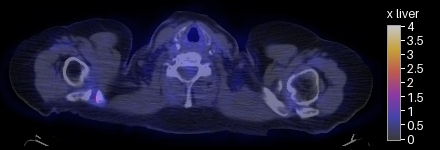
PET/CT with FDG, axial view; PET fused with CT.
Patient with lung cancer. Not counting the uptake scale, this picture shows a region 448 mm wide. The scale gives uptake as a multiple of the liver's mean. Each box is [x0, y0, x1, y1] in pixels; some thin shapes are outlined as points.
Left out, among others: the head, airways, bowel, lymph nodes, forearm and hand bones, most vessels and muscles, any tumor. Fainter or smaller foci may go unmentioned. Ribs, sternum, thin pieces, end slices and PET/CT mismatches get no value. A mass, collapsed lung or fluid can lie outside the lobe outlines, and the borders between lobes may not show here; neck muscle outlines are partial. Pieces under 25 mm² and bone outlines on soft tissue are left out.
The slice passes through the middle of the neck.
On this slice:
Left deep back muscles (part): [194, 84, 213, 103]; mean uptake 0.4 times the liver's
Right deep back muscles (part): [162, 81, 181, 101]; mean uptake 0.5 times the liver's
Left clavicle: [265, 90, 288, 114]
Right clavicle: [96, 92, 102, 100]
Left humerus: [287, 68, 318, 103]; mean uptake 0.2 times the liver's
Right humerus: [63, 57, 88, 87]; mean uptake 0.2 times the liver's
Left scapula: outline 291,94 298,102 303,99 317,112 310,116 299,115 296,108 300,109 303,107 287,97 and [279, 83, 282, 89]
Right scapula: [68, 85, 92, 100]
Cervical vertebrae (parts of three levels): [179, 53, 197, 60] and outline 178,56 185,61 198,56 201,65 209,63 209,74 199,76 188,89 186,83 176,76 167,75 168,66 165,63 174,65 176,62 173,59 and [185, 93, 190, 106]